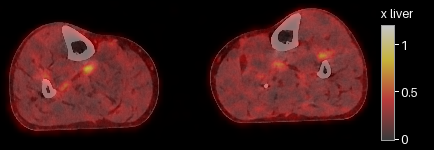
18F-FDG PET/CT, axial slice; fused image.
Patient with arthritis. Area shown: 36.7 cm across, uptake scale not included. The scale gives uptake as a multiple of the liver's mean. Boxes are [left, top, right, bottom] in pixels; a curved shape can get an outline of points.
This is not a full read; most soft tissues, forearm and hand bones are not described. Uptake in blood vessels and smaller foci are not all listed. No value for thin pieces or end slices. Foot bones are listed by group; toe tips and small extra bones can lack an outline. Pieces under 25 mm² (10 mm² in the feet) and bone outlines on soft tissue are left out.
The slice passes through the lower legs.
| Structure | Location | Uptake |
|---|---|---|
| left fibula | [318, 59, 330, 78] | - |
| right fibula | [41, 78, 55, 97] | - |
| left tibia | [271, 13, 301, 51] | about 0.1 x liver |
| right tibia | [61, 25, 94, 60] | about 0.1 x liver |